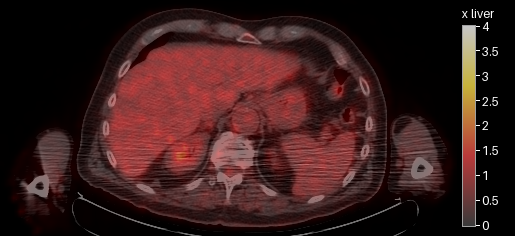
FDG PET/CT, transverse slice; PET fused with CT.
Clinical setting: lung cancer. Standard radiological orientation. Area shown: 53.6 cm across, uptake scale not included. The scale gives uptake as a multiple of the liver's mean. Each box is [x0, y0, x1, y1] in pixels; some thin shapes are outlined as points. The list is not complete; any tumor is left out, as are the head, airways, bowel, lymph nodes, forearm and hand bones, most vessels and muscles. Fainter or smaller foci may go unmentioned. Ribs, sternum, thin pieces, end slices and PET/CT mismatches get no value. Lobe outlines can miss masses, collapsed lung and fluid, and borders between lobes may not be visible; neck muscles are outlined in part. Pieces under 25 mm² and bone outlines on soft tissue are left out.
Level of the lung bases and upper abdomen.
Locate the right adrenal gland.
At [202, 120, 214, 128].
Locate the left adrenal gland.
At [268, 124, 271, 131].
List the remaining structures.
Right deep back muscles: [177, 185, 223, 206]; mean uptake 0.5 times the liver's
Left humerus: [411, 157, 432, 178]; mean uptake 0.1 times the liver's
Sternum: [238, 33, 257, 42]
Right middle lobe: outline 163,34 167,34 164,42 153,46 146,52 141,60 134,63 139,57 140,52
Aorta: [231, 107, 258, 133]; mean uptake 0.9 times the liver's
Stomach: [257, 87, 306, 128]; mean uptake 0.9 times the liver's
Right humerus: [27, 175, 48, 196]; mean uptake 0.2 times the liver's
Left ribs: [360, 78, 368, 95] and [366, 117, 371, 130] and [361, 145, 368, 157] and [343, 171, 354, 185] and [260, 185, 276, 195] and [308, 196, 323, 202]
Inferior vena cava: [202, 105, 226, 119]
Spleen: [281, 132, 354, 195]; mean uptake 0.8 times the liver's
Right ribs: [119, 61, 129, 77] and [108, 94, 115, 106] and [103, 121, 107, 135] and [107, 151, 115, 166] and [185, 178, 202, 189] and [136, 184, 154, 193]
Left deep back muscles: [233, 186, 286, 213]; mean uptake 0.4 times the liver's
Liver: [110, 42, 293, 176]; here 1.1 times the whole liver's mean
Right kidney: [165, 133, 210, 172]; mean uptake 1.1 times the liver's
Vertebra: [211, 135, 252, 168] and outline 220,173 228,178 236,175 241,177 241,181 232,187 228,203 225,202 226,186 223,181 217,180 217,175 and [209, 179, 214, 184]